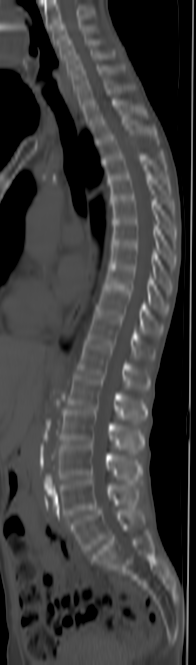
Sagittal CT following the curve of the spine, bone window.
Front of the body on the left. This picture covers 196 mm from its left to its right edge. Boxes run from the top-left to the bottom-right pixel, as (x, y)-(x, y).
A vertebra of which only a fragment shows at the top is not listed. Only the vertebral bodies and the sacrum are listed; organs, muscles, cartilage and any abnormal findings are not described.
[{"structure": "C2", "location": "(43, 0)-(62, 29) (cut by the top edge)"}, {"structure": "C3", "location": "(52, 28)-(67, 41)"}, {"structure": "C4", "location": "(59, 43)-(74, 59)"}, {"structure": "C5", "location": "(66, 58)-(81, 74)"}, {"structure": "C6", "location": "(72, 75)-(86, 89)"}, {"structure": "C7", "location": "(77, 89)-(93, 104)"}, {"structure": "T1", "location": "(83, 105)-(100, 124)"}, {"structure": "T2", "location": "(92, 124)-(110, 140)"}, {"structure": "T3", "location": "(100, 145)-(119, 159)"}, {"structure": "T4", "location": "(105, 160)-(128, 179)"}, {"structure": "T5", "location": "(109, 180)-(133, 199)"}, {"structure": "T6", "location": "(113, 200)-(136, 219)"}, {"structure": "T7", "location": "(113, 220)-(137, 244)"}, {"structure": "T8", "location": "(111, 245)-(137, 269)"}, {"structure": "T9", "location": "(106, 269)-(134, 289)"}, {"structure": "T10", "location": "(96, 294)-(128, 314)"}, {"structure": "T11", "location": "(89, 319)-(120, 344)"}, {"structure": "T12", "location": "(79, 345)-(110, 374)"}, {"structure": "L1", "location": "(68, 378)-(101, 409)"}, {"structure": "L2", "location": "(61, 410)-(94, 439)"}, {"structure": "L3", "location": "(59, 445)-(92, 476)"}, {"structure": "L4", "location": "(61, 480)-(95, 514)"}, {"structure": "L5", "location": "(73, 514)-(107, 549)"}, {"structure": "sacrum and coccyx", "location": "(92, 535)-(176, 644)"}]